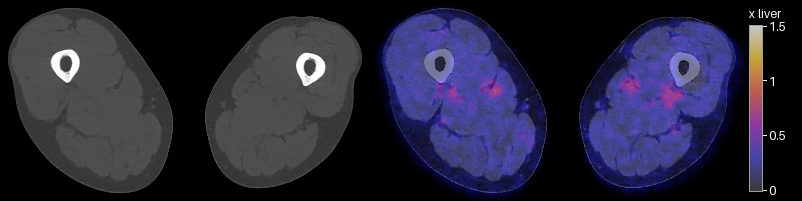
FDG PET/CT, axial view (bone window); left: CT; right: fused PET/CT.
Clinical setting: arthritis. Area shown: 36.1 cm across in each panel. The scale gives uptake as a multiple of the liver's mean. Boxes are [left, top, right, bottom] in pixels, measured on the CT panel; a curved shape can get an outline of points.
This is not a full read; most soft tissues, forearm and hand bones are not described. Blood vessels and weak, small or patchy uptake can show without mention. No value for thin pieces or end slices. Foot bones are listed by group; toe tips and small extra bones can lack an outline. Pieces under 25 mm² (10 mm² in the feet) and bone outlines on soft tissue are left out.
The slice passes through the thighs.
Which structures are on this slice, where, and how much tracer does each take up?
| Structure | Location | Uptake |
|---|---|---|
| left femur | [296, 51, 325, 85] | mean uptake 0.1 times the liver's |
| right femur | [50, 48, 80, 82] | mean uptake 0.1 times the liver's |